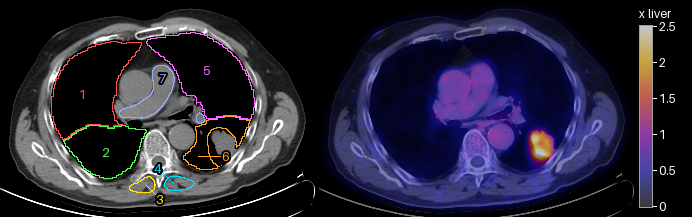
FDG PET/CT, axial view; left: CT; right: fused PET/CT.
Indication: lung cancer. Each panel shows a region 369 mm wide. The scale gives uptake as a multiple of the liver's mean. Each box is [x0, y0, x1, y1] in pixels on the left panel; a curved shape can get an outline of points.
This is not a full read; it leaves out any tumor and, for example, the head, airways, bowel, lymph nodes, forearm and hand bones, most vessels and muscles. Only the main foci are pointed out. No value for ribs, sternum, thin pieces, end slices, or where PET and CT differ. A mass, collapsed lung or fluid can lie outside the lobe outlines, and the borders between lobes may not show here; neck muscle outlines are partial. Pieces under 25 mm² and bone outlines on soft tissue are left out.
Thoracic level.
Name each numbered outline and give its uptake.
1: right upper lobe, mean uptake 0.1 times the liver's
2: right lower lobe, mean uptake 0.2 times the liver's
3: right deep back muscles, mean uptake 0.3 times the liver's
4: left deep back muscles, mean uptake 0.4 times the liver's
5: left upper lobe, mean uptake 0.2 times the liver's
6: left lower lobe, mean uptake 0.2 times the liver's
7: pulmonary artery, mean uptake 0.8 times the liver's
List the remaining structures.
Aorta: [121, 70, 150, 97] and [169, 124, 195, 150]; mean uptake 0.8 times the liver's
Left scapula: outline 276,120 282,122 280,129 269,135 260,151 244,162 237,171 238,164 250,157 261,147 264,138 271,132
Right scapula: outline 33,143 38,144 47,156 55,159 69,176 78,179 82,183 82,186 63,174 53,160 37,154 32,148
Sternum: [135, 26, 165, 39]
Vertebrae (parts of two levels): [132, 130, 183, 181] and [156, 175, 163, 185]; mean uptake 0.6 times the liver's
Right ribs: [48, 66, 59, 92] and [45, 113, 53, 133] and [57, 145, 68, 161] and [78, 169, 100, 184]
Left ribs: [211, 34, 231, 49] and [247, 68, 256, 85] and [255, 99, 260, 114] and [246, 125, 255, 140] and [223, 152, 242, 172]
Focal uptake in the left lung field, in or next to the left lower lobe, at [210, 132, 232, 160]: peak above 2.5 times the liver's mean, the top of the scale.